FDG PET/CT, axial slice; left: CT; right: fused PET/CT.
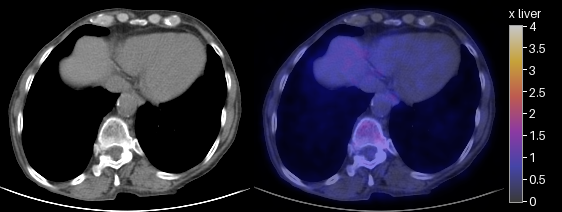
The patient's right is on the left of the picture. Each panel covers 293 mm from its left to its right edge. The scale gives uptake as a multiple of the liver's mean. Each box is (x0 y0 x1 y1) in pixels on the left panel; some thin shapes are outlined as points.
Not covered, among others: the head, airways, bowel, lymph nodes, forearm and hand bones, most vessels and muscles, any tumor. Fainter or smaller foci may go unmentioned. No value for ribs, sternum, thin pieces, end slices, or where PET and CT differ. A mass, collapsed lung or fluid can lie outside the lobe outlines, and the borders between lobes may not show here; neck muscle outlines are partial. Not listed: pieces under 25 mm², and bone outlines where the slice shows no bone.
Level of the lung bases and upper abdomen.
[{"structure": "liver", "location": "(63 38 110 82)", "uptake": "here 0.9 times the whole liver's mean"}, {"structure": "lower lobe of the left lung", "location": "(136 79 226 171)", "uptake": "about 0.3 x liver"}, {"structure": "lower lobe of the right lung", "location": "(22 61 117 180) and (64 38 75 55)", "uptake": "about 0.3 x liver"}, {"structure": "middle lobe of the right lung", "location": "outline 84,25 99,26 107,32 85,33 70,38 63,48 65,53 38,74 49,54 68,35"}, {"structure": "upper lobe of the left lung", "location": "(203 47 225 85)"}, {"structure": "heart muscle", "location": "outline 189,37 197,39 205,50 206,62 202,73 180,95 166,100 153,98 143,85 145,70"}, {"structure": "left ventricle", "location": "(156 42 200 87)", "uptake": "about 0.6 x liver"}, {"structure": "right ventricle", "location": "(120 33 189 70)", "uptake": "about 0.6 x liver"}, {"structure": "aorta", "location": "(117 93 138 116)", "uptake": "about 0.6 x liver"}, {"structure": "IVC", "location": "(104 75 127 92)", "uptake": "about 0.8 x liver"}, {"structure": "left paraspinal muscles", "location": "(121 166 161 188)", "uptake": "about 0.4 x liver"}, {"structure": "right paraspinal muscles", "location": "(74 171 111 196)", "uptake": "about 0.4 x liver"}, {"structure": "vertebrae (parts of three levels)", "location": "(99 118 131 156) and outline 129,156 131,156 130,160 117,168 108,165 98,175 95,175 93,172 93,167 98,165 101,159 109,159 116,162 and (115 175 118 185)", "uptake": "about 1.1 x liver"}, {"structure": "right ribs", "location": "(39 48 51 63) and (25 75 33 91) and (18 113 21 133) and (94 145 99 153) and (29 168 51 186) and (72 174 85 184)"}, {"structure": "left ribs", "location": "(212 44 222 56) and (225 74 230 89) and (221 109 225 125) and (204 140 218 162) and (132 140 141 153) and (156 172 175 179)"}]